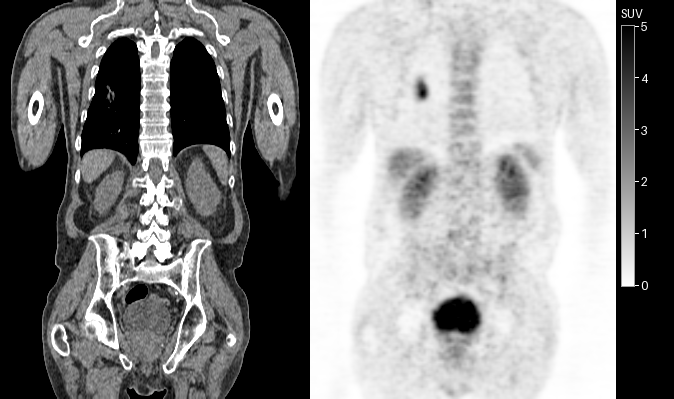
PET/CT with FDG, coronal reformat; CT on the left, PET in inverted gray scale on the right.
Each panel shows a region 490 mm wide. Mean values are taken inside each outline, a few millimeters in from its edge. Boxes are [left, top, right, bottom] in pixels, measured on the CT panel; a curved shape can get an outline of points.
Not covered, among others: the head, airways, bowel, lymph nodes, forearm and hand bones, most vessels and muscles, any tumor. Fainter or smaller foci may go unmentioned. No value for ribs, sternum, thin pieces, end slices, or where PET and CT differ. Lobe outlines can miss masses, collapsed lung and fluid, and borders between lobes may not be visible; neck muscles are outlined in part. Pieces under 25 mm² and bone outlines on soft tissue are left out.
The plane lies in the back part of the trunk.
Bladder [123, 305, 168, 332]: peak above the display maximum of SUV 5. Left kidney [186, 159, 220, 214]: mean SUV 2.8. Right kidney [94, 170, 122, 211]: mean SUV 2.9. Liver, [80, 150, 114, 181], mean SUV 2.1. Lower lobe of the left lung, [169, 39, 229, 154], mean SUV 0.4. The lower lobe of the right lung is at [80, 54, 139, 162], mean SUV 0.5. Upper lobe of the right lung [99, 39, 135, 70]: mean SUV 0.4. Spleen, [202, 144, 227, 183], mean SUV 1.4. Left paraspinal muscles [160, 15, 178, 35] and [169, 223, 179, 231]: mean SUV 0.9. Right paraspinal muscles [133, 11, 154, 35] and [126, 217, 142, 239]: mean SUV 0.9. Left gluteus maximus [208, 345, 231, 389] and [231, 298, 239, 329]: mean SUV 0.6. The right gluteus maximus is at [61, 360, 77, 383], mean SUV 0.5. The left gluteus medius is at [201, 251, 234, 329], mean SUV 0.6. Right gluteus medius [55, 242, 95, 323]: mean SUV 0.6. Left gluteus minimus: [202, 294, 215, 321]. Right gluteus minimus outline 91,281 93,281 93,295 90,302 83,316 78,321 70,323 76,316 85,290: mean SUV 0.6. The left iliac bone, acetabulum and ischium are at outline 199,238 201,240 209,240 209,243 201,251 197,270 204,327 203,331 187,348 183,359 177,363 175,370 166,374 162,365 176,347 180,322 187,306 187,300 182,293 185,276 184,257 190,250 190,242, mean SUV 0.8. Right iliac bone and acetabulum, [86, 234, 118, 349], mean SUV 0.7. The right ischiopubic ramus and ischium are at [118, 352, 131, 370]. Sacrum, [115, 244, 184, 293], mean SUV 1.3. Left femur: [227, 333, 235, 346]. The right femur is at [51, 324, 68, 355] and [85, 320, 100, 336], mean SUV 0.3. Left humerus [268, 94, 282, 125]: mean SUV 0.4. The right humerus is at [28, 92, 42, 125], mean SUV 0.3. Left scapula, outline 187,0 190,0 190,3 197,11 203,9 213,17 217,26 217,33 220,36 228,37 228,42 226,44 220,44 216,38 216,28 212,19 201,12 197,14 190,4 187,3, mean SUV 1.0. The right scapula is at outline 117,0 122,2 120,8 114,14 108,14 96,21 92,26 92,35 87,46 84,48 80,46 79,37 90,35 91,22 100,15 105,15 108,11 115,9, mean SUV 1.0. The vertebrae (parts of 15 levels) are at [155, 11, 157, 20] and [154, 24, 159, 35] and outline 137,28 142,30 145,37 164,37 167,39 166,44 157,42 156,40 145,42 145,39 142,36 135,35 and [169, 30, 176, 38] and [144, 43, 151, 61] and [157, 43, 165, 61] and [141, 62, 167, 76] and [141, 79, 168, 91] and [141, 92, 168, 106] and [140, 107, 168, 121] and [140, 124, 171, 138] and [140, 140, 171, 156] and [141, 157, 147, 169] and [162, 157, 168, 169] and outline 145,172 147,172 149,181 155,187 162,181 163,174 169,180 173,180 171,186 163,187 161,203 158,203 156,194 153,195 150,203 146,203 148,201 148,189 140,184 135,186 131,184 133,178 142,178 and [140, 193, 145, 203] and [163, 195, 181, 209] and [143, 202, 163, 222] and [140, 215, 142, 222] and [164, 215, 168, 224] and [141, 221, 165, 239] and [137, 230, 139, 237] and [166, 230, 168, 239] and outline 152,234 156,238 158,244 167,244 162,252 157,252 157,247 154,243 150,243 144,250 140,250 137,242 140,244 147,244, mean SUV 1.6. The right ribs are at [109, 28, 133, 38] and [137, 41, 143, 51] and [96, 47, 105, 57] and [140, 56, 142, 65] and [91, 66, 97, 78] and [88, 86, 93, 98] and [80, 111, 86, 121] and [76, 137, 81, 149] and [75, 169, 79, 181]. The left ribs are at [179, 28, 201, 35] and [166, 43, 173, 53] and [205, 45, 215, 57] and [166, 58, 168, 65] and [216, 66, 222, 78] and [221, 90, 226, 102] and [226, 114, 231, 126] and [230, 140, 234, 153] and [229, 174, 232, 186].
Focal uptake in the right lung field, in or next to the lower lobe of the right lung, at [109, 84, 115, 96]: peak above the display maximum of SUV 5.